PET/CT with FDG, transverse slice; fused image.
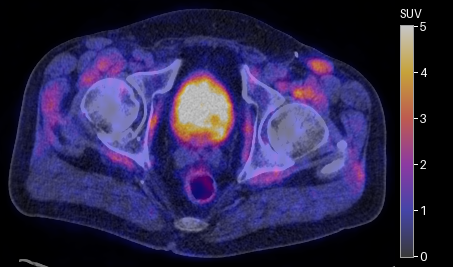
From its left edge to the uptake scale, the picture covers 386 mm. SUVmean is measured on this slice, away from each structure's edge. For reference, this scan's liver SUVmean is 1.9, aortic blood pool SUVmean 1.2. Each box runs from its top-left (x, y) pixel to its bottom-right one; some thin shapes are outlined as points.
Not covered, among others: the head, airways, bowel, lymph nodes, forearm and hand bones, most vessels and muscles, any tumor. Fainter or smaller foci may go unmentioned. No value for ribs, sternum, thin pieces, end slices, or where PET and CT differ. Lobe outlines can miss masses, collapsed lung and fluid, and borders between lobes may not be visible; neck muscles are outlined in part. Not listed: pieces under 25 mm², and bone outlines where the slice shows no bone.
The slice passes through the pelvis.
The urinary bladder is at (170, 70) to (233, 145), peak above SUV 5, the top of the scale. Left femoral artery at (278, 67) to (286, 77). Right femoral artery at (133, 48) to (143, 58). Left femoral vein at (264, 65) to (277, 80). Right femoral vein: (143, 53) to (153, 66). Left gluteus maximus, (212, 174) to (360, 238), SUVmean 0.8. The right gluteus maximus is at (32, 150) to (160, 229), SUVmean 0.7. Right gluteus medius (40, 99) to (66, 150): SUVmean 1.4. Right gluteus minimus at (60, 118) to (82, 143). The left iliopsoas is at (290, 76) to (326, 110), SUVmean 2.2. The right iliopsoas is at (93, 48) to (126, 70), SUVmean 1.6. Left hip bone around the acetabulum, (238, 64) to (293, 182), SUVmean 1.0. Right hip bone around the acetabulum, outline (178, 58) (181, 63) (171, 88) (158, 94) (152, 103) (146, 136) (149, 168) (144, 169) (126, 155) (107, 148) (98, 135) (120, 129) (135, 116) (136, 103) (141, 98) (135, 89) (125, 85) (125, 78) (135, 72) (163, 69), SUVmean 0.8. Coccyx or lowest sacrum (178, 218) to (203, 231): SUVmean 0.4. Left femur, (267, 102) to (329, 161) and (320, 140) to (346, 175), SUVmean 0.5. The right femur is at (80, 78) to (139, 133), SUVmean 0.8.